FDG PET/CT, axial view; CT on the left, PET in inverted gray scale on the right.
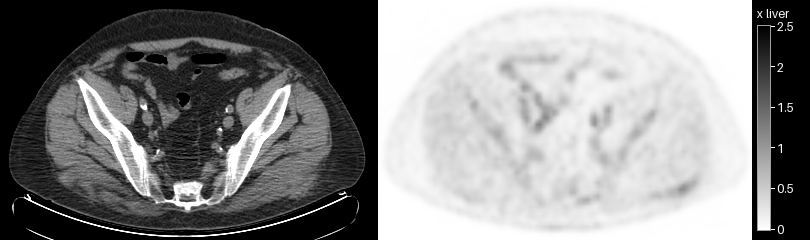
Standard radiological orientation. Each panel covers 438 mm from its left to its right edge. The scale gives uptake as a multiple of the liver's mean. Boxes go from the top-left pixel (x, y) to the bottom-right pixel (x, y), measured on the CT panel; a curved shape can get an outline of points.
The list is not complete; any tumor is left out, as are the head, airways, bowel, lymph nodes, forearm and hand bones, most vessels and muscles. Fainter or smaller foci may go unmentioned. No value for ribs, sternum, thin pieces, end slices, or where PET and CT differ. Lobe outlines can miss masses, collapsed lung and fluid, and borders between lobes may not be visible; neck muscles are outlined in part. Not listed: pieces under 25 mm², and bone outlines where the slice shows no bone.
Pelvic level.
Left external iliac artery: (225, 105) to (233, 113). The right external iliac artery is at (140, 100) to (146, 109). Left external iliac vein: (223, 115) to (233, 128). Right iliac vein at (142, 112) to (152, 125). Left gluteus maximus (228, 151) to (322, 210): mean uptake 0.3 times the liver's. Right gluteus maximus outline (52, 144) (83, 157) (135, 192) (151, 207) (151, 211) (141, 214) (114, 208) (63, 181) (50, 155): mean uptake 0.3 times the liver's. The left gluteus medius is at (262, 96) to (326, 164), mean uptake 0.3 times the liver's. Right gluteus medius, outline (59, 92) (67, 94) (72, 121) (114, 164) (107, 164) (93, 155) (52, 142) (48, 130) (49, 112) (51, 102), mean uptake 0.4 times the liver's. The left gluteus minimus is at outline (297, 90) (304, 91) (308, 97) (295, 123) (266, 146) (266, 138) (285, 117) (290, 97), mean uptake 0.3 times the liver's. Right gluteus minimus, outline (70, 86) (77, 89) (87, 115) (109, 142) (109, 149) (96, 142) (78, 122) (68, 96), mean uptake 0.4 times the liver's. Left iliopsoas (235, 74) to (285, 124): mean uptake 0.3 times the liver's. Right iliopsoas, (86, 74) to (136, 123), mean uptake 0.3 times the liver's. Left ilium outline (287, 85) (289, 94) (280, 123) (260, 145) (242, 182) (234, 192) (229, 193) (230, 163) (235, 146) (276, 92): mean uptake 0.5 times the liver's. Right ilium, outline (79, 78) (98, 95) (109, 112) (129, 132) (137, 146) (144, 181) (143, 187) (138, 191) (128, 179) (110, 140) (93, 123) (77, 81), mean uptake 0.5 times the liver's. Sacrum, outline (139, 147) (145, 154) (146, 169) (166, 200) (174, 197) (175, 184) (189, 182) (199, 183) (199, 195) (204, 200) (209, 199) (214, 194) (216, 183) (227, 170) (227, 154) (232, 149) (226, 195) (216, 203) (192, 205) (187, 210) (170, 201) (156, 202) (147, 195), mean uptake 0.4 times the liver's.